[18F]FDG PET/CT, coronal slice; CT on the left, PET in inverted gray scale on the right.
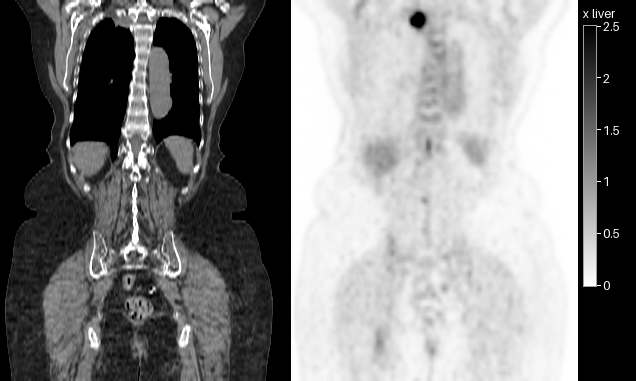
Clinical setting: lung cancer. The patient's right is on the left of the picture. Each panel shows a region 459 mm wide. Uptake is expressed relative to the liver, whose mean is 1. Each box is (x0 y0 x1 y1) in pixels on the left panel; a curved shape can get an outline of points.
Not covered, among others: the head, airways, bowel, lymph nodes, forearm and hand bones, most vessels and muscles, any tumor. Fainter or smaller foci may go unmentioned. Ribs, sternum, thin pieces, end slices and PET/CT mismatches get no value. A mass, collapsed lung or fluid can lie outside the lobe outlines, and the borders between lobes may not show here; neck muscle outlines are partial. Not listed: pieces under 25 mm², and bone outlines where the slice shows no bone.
The plane lies in the back part of the trunk.
Outlined structures:
Liver: (73 144 107 174); here 1.0 times the whole liver's mean
Left lower lobe: (153 69 200 143); mean uptake 0.3 times the liver's
Right lower lobe: (70 59 132 158); mean uptake 0.4 times the liver's
Left upper lobe: (154 19 197 74); mean uptake 0.3 times the liver's
Right upper lobe: (79 19 133 83); mean uptake 0.3 times the liver's
Spleen: (164 137 192 174); mean uptake 0.7 times the liver's
Aorta: (149 47 170 118); mean uptake 0.8 times the liver's
Left deep back muscles: (139 172 172 243) and (150 0 159 5); mean uptake 0.3 times the liver's
Right deep back muscles: (94 175 129 246) and (124 0 132 2); mean uptake 0.4 times the liver's
Left gluteus maximus: (183 253 230 380); mean uptake 0.4 times the liver's
Right gluteus maximus: (44 253 86 380); mean uptake 0.4 times the liver's
Left gluteus medius: (176 237 189 264)
Right gluteus medius: (83 237 92 261)
Left ilium: (162 231 181 277); mean uptake 0.5 times the liver's
Left ischium: (178 325 189 346)
Left hip bone: (176 312 177 318)
Right ilium: (89 231 106 277); mean uptake 0.7 times the liver's
Right ischium: (88 328 99 349)
Sacrum: (104 244 164 274); mean uptake 0.5 times the liver's
Left clavicle: (191 0 209 8)
Right clavicle: (90 0 99 5)
Left scapula: outline 192,9 196,9 197,12 200,12 201,16 207,16 207,18 209,19 210,30 208,37 208,49 209,50 209,58 210,59 210,74 213,84 212,96 210,102 208,102 208,100 212,93 212,84 209,77 209,56 206,43 206,37 204,36 204,31 201,30 201,28 198,27 198,25 195,24 194,21 191,21 190,12 192,11 and (215 0 227 11); mean uptake 0.4 times the liver's
Right scapula: outline 72,0 89,0 93,8 92,11 88,12 88,15 85,15 78,22 72,37 66,66 66,90 64,86 66,59 72,36 71,16 66,6; mean uptake 0.4 times the liver's
Vertebrae (parts of 18 levels): (137 0 145 2) and (131 3 153 11) and (128 9 137 21) and (148 9 159 21) and (138 25 141 27) and (144 25 147 27) and (135 28 152 40) and (135 41 151 52) and (135 50 148 61) and (133 62 145 74) and (130 75 145 86) and (130 87 145 99) and (128 100 147 111) and (125 112 148 127) and (125 125 148 140) and (124 141 133 168) and (138 144 147 165) and (122 156 127 168) and (143 159 149 171) and (130 166 140 180) and (132 184 136 199) and (133 200 137 214) and (133 215 137 230) and (132 231 137 243); mean uptake 0.8 times the liver's
Right ribs: (118 12 126 15) and (93 16 101 24) and (85 31 89 36) and (80 44 84 49) and (78 56 80 61) and (75 69 78 74) and (73 78 77 86) and (72 94 75 102) and (70 112 72 121) and (67 137 69 149) and (119 147 122 152) and (70 166 74 174) and (84 184 88 189)
Left ribs: (161 9 186 21) and (192 28 196 36) and (196 44 200 49) and (198 56 201 61) and (198 69 202 74) and (199 81 202 90) and (199 94 202 105) and (200 116 203 124) and (199 141 203 149) and (194 166 199 171) and (182 187 186 193)
A focus of increased uptake lies in the lower neck or upper chest, right of the midline, next to the spine and the right upper lobe, at (118 9 134 30); peak above 2.5 times the liver's mean, the top of the scale.